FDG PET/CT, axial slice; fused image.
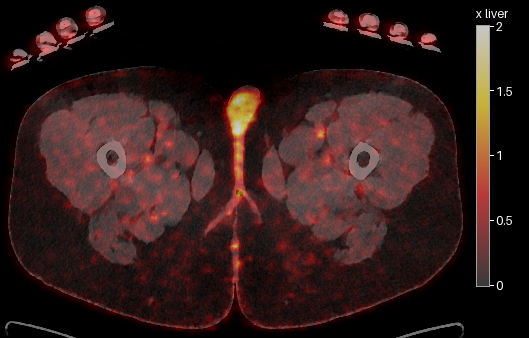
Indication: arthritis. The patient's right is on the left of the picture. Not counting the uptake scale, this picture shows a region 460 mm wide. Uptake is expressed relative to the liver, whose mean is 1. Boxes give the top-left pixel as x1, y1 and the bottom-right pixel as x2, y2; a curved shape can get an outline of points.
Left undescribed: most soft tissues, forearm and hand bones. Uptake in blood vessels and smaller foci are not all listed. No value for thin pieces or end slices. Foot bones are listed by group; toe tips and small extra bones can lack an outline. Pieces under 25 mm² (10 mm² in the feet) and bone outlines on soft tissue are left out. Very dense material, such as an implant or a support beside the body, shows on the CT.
The slice passes through the thighs.
Outlined structures:
Left gluteus maximus: x1=358 y1=213 x2=377 y2=238
Right gluteus maximus: x1=94 y1=219 x2=131 y2=260; mean uptake 0.2 times the liver's
Left femur: x1=348 y1=140 x2=380 y2=177; mean uptake 0.1 times the liver's
Right femur: x1=96 y1=139 x2=126 y2=177; mean uptake 0.2 times the liver's
An area of increased uptake lies between the thighs, covering x1=226 y1=92 x2=258 y2=180; peak above 2 times the liver's mean, the top of the scale. Focal uptake between the thighs, at x1=236 y1=188 x2=244 y2=199: peak uptake 1.4 times the liver's mean.